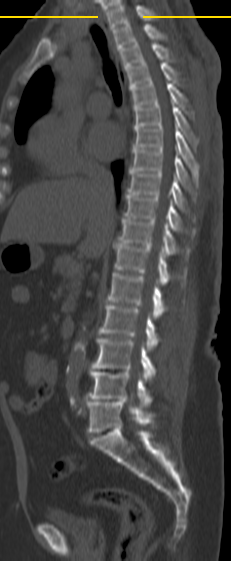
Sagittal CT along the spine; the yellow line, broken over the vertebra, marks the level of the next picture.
The slice is at T1.
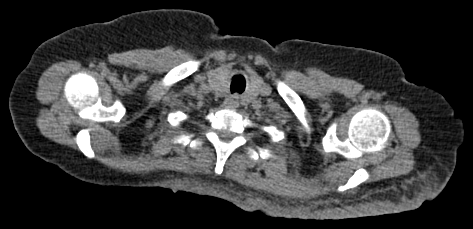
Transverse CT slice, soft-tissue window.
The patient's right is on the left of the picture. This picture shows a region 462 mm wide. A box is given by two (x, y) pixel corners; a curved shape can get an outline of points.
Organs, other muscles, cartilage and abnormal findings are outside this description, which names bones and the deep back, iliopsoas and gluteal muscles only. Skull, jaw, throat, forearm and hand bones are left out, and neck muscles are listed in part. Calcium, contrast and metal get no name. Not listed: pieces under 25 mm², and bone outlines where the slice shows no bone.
| Structure | Location |
|---|---|
| T1 | outline (207, 133) (214, 134) (223, 143) (229, 143) (238, 136) (245, 140) (228, 154) (220, 172) (216, 171) (216, 148) (207, 138) and (212, 110)-(242, 132) |
| part of T2 | (248, 149)-(258, 159) and (191, 140)-(201, 146) |
| left rib 1 | (263, 127)-(282, 140) |
| left rib 2 | (261, 150)-(268, 156) |
| right rib 1 | (168, 112)-(187, 125) |
| right rib 2 | (177, 136)-(188, 143) |
| left clavicle | outline (280, 83) (300, 99) (305, 110) (308, 131) (280, 93) |
| right clavicle | (160, 62)-(197, 88) |
| left humerus | (348, 108)-(389, 153) |
| right humerus | (64, 72)-(99, 111) |
| left scapula | (322, 123)-(362, 158) and (340, 169)-(369, 189) |
| right scapula | (78, 99)-(124, 122) and (74, 130)-(93, 156) |
| left paraspinal muscles | (226, 150)-(253, 176) |
| right paraspinal muscles | (189, 144)-(215, 168) |